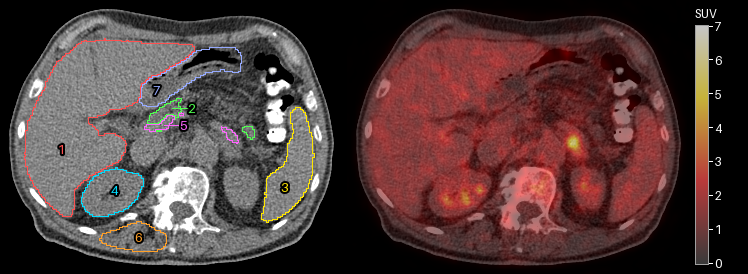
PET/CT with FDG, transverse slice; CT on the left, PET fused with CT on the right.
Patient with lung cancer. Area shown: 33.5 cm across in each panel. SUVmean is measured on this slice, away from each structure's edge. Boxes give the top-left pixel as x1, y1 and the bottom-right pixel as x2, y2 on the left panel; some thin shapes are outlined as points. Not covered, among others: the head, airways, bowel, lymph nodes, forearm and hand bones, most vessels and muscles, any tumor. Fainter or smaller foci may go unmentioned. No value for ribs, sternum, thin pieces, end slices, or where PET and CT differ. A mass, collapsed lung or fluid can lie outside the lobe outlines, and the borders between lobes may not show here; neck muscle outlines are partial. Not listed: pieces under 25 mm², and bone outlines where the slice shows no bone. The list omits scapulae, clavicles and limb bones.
The slice passes through the abdomen.
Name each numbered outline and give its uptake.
1: liver, SUVmean 1.6
2: pancreas, SUVmean 1.2
3: spleen, SUVmean 1.6
4: right kidney, SUVmean 2.2
5: portal and splenic vein
6: right deep back muscles, SUVmean 0.7
7: stomach, SUVmean 1.0
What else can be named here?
Left adrenal gland: x1=222 y1=143 x2=238 y2=159
Left kidney: x1=224 y1=166 x2=258 y2=208; SUVmean 2.0
Aorta: x1=189 y1=135 x2=215 y2=162; SUVmean 1.7
Inferior vena cava: x1=130 y1=133 x2=165 y2=165; SUVmean 1.3
Left deep back muscles: x1=179 y1=232 x2=255 y2=256; SUVmean 0.7
Vertebrae (parts of two levels): x1=153 y1=167 x2=218 y2=234 and x1=161 y1=220 x2=171 y2=228 and x1=181 y1=224 x2=189 y2=229; SUVmean 2.3
Right ribs: x1=30 y1=80 x2=41 y2=95 and x1=18 y1=121 x2=23 y2=135 and x1=30 y1=187 x2=44 y2=206 and x1=121 y1=213 x2=135 y2=220 and x1=78 y1=227 x2=95 y2=232
Left ribs: x1=307 y1=100 x2=315 y2=109 and x1=313 y1=126 x2=320 y2=139 and x1=312 y1=173 x2=318 y2=189 and x1=273 y1=220 x2=286 y2=228
A focus of increased uptake lies at the edge of the left adrenal gland, at x1=221 y1=137 x2=231 y2=148; peak SUV 5.8 in this picture.